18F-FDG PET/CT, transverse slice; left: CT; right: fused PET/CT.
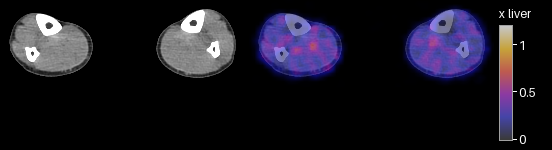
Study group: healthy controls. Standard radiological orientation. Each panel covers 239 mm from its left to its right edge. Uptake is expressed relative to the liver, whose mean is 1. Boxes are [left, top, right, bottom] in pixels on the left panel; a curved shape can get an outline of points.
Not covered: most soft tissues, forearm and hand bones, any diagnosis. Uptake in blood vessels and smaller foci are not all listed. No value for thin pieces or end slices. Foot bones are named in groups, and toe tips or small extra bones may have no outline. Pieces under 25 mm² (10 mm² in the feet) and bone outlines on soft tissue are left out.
Lower legs.
The left fibula is at [207, 41, 219, 57]. Right fibula at [25, 47, 38, 61]. Left tibia, [181, 10, 204, 33], about 0.1 x liver. Right tibia, [36, 14, 61, 35], about 0.1 x liver.